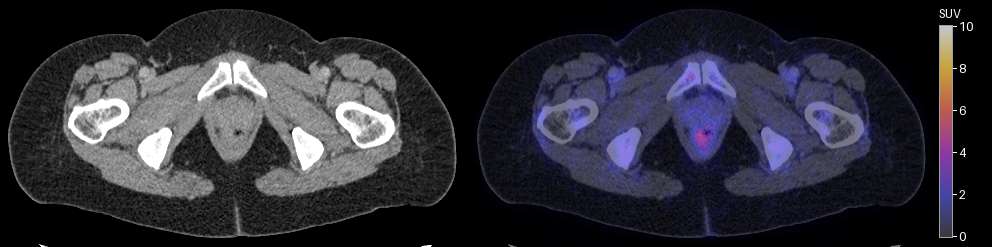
[18F]FDG PET/CT, axial view; left: CT; right: fused PET/CT.
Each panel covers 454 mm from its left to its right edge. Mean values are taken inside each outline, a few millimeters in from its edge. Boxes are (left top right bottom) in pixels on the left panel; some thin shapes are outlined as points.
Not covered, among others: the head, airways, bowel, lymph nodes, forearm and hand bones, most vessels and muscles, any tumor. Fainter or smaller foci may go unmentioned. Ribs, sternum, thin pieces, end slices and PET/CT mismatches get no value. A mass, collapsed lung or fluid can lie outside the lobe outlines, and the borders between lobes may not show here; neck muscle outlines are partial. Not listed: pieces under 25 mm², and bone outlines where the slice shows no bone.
The slice passes through the pelvis.
Left gluteus maximus, (260 152 384 196), SUVmean about 0.5. Right gluteus maximus (78 144 210 197): SUVmean about 0.6. Left iliopsoas (332 80 357 99): SUVmean about 0.7. The right iliopsoas is at (111 78 134 97), SUVmean about 0.7. Left ischium (292 127 322 170): SUVmean about 1.9. Left pubic bone, (234 60 267 97), SUVmean about 1.9. The right ischium is at (138 127 171 168), SUVmean about 1.9. The right pubic bone is at (198 63 231 100), SUVmean about 2.3. Left femur (335 102 394 147): SUVmean about 0.8. Right femur (68 98 129 143): SUVmean about 0.8.
Further areas of uptake in the abdomen or pelvis: (228 134 236 142); peak SUV 4.5 in this picture.